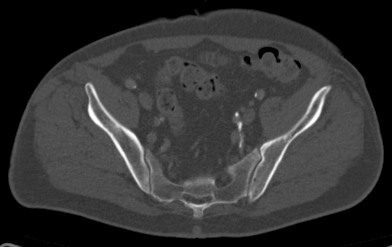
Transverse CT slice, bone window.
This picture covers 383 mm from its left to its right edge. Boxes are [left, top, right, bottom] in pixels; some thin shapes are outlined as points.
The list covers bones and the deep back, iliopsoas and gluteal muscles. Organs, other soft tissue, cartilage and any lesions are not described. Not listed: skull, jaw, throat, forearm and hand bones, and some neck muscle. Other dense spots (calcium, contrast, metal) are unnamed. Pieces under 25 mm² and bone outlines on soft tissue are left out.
The slice passes through the pelvis.
The left ilium is at outline 325,85 330,88 320,115 287,145 263,193 250,201 248,189 262,143 286,131. Right ilium at outline 87,82 95,88 104,107 130,129 143,146 149,171 149,188 146,190 139,187 107,132 88,113. Sacrum at outline 251,151 257,152 257,162 247,180 246,196 235,202 216,202 204,208 203,215 194,216 193,209 177,196 165,202 150,193 147,152 157,160 161,175 168,182 183,185 187,180 212,177 215,187 223,189 233,181 228,166 240,162. The left deep back muscles are at [213, 206, 226, 213]. The right deep back muscles are at [171, 203, 189, 212]. Left gluteus maximus: [254, 168, 340, 213]. The right gluteus maximus is at outline 42,152 104,172 133,186 144,194 152,212 138,212 118,202 56,184 48,175. Left gluteus medius at [278, 103, 360, 178]. Right gluteus medius at [36, 97, 123, 168]. Left gluteus minimus at outline 331,92 341,94 347,104 321,130 295,144 296,137 319,118 325,97. The right gluteus minimus is at outline 70,88 81,92 87,113 106,134 109,144 91,135 74,118 67,98 67,89. Left iliopsoas: [259, 76, 326, 136]. The right iliopsoas is at [76, 68, 137, 125].